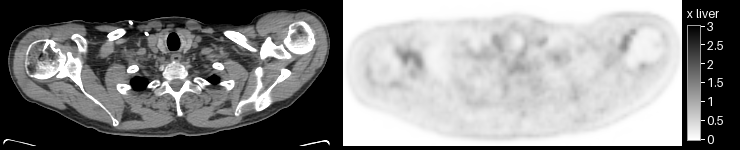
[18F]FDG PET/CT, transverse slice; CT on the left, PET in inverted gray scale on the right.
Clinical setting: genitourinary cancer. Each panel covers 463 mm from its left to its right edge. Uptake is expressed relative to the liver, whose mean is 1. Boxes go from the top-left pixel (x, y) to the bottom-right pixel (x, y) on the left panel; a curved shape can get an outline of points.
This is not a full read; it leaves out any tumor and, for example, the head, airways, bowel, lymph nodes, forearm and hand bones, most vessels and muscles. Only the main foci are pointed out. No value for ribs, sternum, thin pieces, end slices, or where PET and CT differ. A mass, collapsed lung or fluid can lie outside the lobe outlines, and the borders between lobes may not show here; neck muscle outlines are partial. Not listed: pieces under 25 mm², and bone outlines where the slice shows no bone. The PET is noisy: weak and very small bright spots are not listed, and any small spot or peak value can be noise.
Level of the thoracic inlet.
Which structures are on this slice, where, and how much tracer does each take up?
[{"structure": "upper lobe of the left lung", "location": "(207, 75) to (218, 83)"}, {"structure": "upper lobe of the right lung", "location": "(131, 77) to (147, 90)"}, {"structure": "left lobe of the thyroid", "location": "(182, 31) to (191, 52)"}, {"structure": "right lobe of the thyroid", "location": "(157, 38) to (166, 53)"}, {"structure": "left paraspinal muscles", "location": "(182, 93) to (203, 114)", "uptake": "about 0.5 x liver"}, {"structure": "right paraspinal muscles", "location": "(150, 94) to (173, 115)", "uptake": "about 0.5 x liver"}, {"structure": "left clavicle", "location": "outline (226, 31) (239, 33) (245, 37) (248, 43) (256, 50) (250, 50) (237, 43) (224, 33)", "uptake": "about 0.4 x liver"}, {"structure": "right clavicle", "location": "(107, 29) to (125, 40)"}, {"structure": "left humerus", "location": "(284, 22) to (314, 54)", "uptake": "about 0.2 x liver"}, {"structure": "right humerus", "location": "(26, 40) to (66, 79)", "uptake": "about 0.4 x liver"}, {"structure": "left scapula", "location": "outline (260, 68) (262, 69) (261, 82) (265, 88) (275, 81) (282, 68) (288, 70) (290, 74) (271, 89) (270, 101) (266, 106) (257, 110) (250, 102) (242, 105) (237, 114) (239, 103) (248, 99) (255, 91) (256, 70) and (260, 37) to (291, 59)", "uptake": "about 0.6 x liver"}, {"structure": "right scapula", "location": "outline (75, 34) (82, 37) (86, 45) (85, 51) (80, 53) (82, 87) (86, 93) (110, 111) (111, 116) (117, 121) (115, 125) (108, 112) (88, 96) (85, 97) (81, 88) (69, 77) (57, 77) (57, 73) (67, 59) (66, 53) (70, 52) (74, 56) (79, 53) (78, 45) (72, 38)", "uptake": "about 0.8 x liver"}, {"structure": "vertebrae (parts of two levels)", "location": "(163, 63) to (187, 79) and outline (168, 81) (173, 92) (179, 92) (185, 81) (199, 87) (199, 93) (184, 91) (181, 94) (179, 98) (181, 115) (177, 115) (175, 98) (169, 92) (155, 94) (155, 91)", "uptake": "about 0.9 x liver"}, {"structure": "right ribs", "location": "(127, 65) to (137, 72) and (148, 80) to (160, 88) and (117, 84) to (129, 93)"}, {"structure": "left ribs", "location": "(212, 62) to (224, 69) and (194, 78) to (208, 86) and (221, 80) to (233, 89)"}]